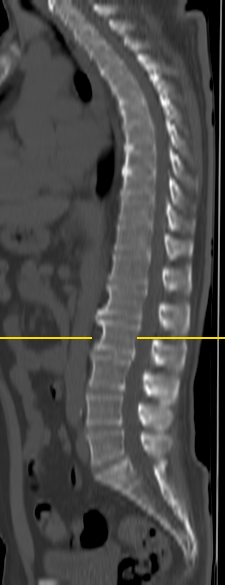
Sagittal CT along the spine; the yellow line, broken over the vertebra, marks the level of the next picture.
The line runs through the body of L2.
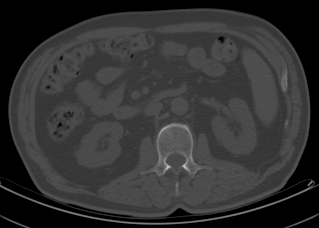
Transverse CT slice, bone window.
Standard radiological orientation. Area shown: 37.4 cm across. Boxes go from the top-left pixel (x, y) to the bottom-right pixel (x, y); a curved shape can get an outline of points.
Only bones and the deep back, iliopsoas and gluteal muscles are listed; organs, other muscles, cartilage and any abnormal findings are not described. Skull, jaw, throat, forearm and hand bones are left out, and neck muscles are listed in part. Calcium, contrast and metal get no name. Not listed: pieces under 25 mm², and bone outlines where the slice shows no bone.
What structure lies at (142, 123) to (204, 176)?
L2.
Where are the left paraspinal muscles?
At (183, 169) to (251, 203).
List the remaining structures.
Right psoas muscle: (140, 138) to (154, 165)
Left rib 10: (282, 73) to (287, 89)
Right paraspinal muscles: (105, 176) to (172, 206)
Left psoas muscle: (197, 135) to (210, 160)